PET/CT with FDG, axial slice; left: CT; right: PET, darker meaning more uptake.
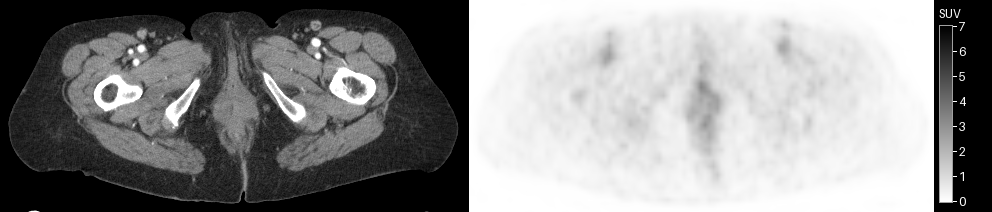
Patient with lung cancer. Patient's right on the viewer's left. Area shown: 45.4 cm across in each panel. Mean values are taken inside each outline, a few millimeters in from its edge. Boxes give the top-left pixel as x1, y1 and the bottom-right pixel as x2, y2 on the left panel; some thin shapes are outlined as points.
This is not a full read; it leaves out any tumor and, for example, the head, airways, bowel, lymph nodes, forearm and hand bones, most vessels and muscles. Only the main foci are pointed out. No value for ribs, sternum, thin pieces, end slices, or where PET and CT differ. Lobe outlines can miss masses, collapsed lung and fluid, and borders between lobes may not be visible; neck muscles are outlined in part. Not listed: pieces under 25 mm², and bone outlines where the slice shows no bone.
Pelvis.
| Structure | Location | Uptake |
|---|---|---|
| left gluteus maximus | x1=280 y1=113 x2=383 y2=168 | mean SUV 0.6 |
| right gluteus maximus | x1=87 y1=122 x2=201 y2=172 | mean SUV 0.6 |
| left iliopsoas muscle | x1=325 y1=59 x2=340 y2=72 | - |
| left ischiopubic ramus and ischium | outline 264,73 288,99 303,106 303,118 293,121 282,110 265,82 | mean SUV 0.9 |
| right ischiopubic ramus and ischium | outline 196,79 198,87 173,127 165,111 | mean SUV 1.1 |
| left femur | x1=329 y1=67 x2=375 y2=104 | mean SUV 1.0 |
| right femur | x1=94 y1=75 x2=141 y2=110 | mean SUV 0.9 |